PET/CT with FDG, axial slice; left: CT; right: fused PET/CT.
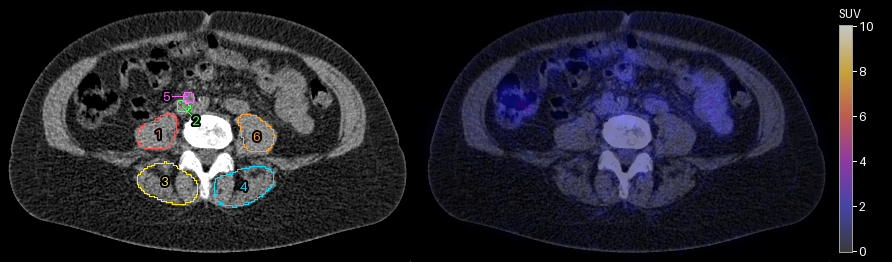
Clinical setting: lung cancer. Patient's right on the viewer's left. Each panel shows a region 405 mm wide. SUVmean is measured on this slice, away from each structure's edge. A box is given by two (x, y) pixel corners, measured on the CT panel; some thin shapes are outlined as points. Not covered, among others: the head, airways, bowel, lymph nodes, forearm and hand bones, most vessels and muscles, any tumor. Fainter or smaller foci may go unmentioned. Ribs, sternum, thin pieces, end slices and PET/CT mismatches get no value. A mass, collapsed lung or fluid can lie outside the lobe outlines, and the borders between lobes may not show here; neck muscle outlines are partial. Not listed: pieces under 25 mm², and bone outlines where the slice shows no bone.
Abdominal level.
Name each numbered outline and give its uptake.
1: right psoas, SUVmean 0.8
2: right common iliac vein
3: right deep back muscles, SUVmean 0.6
4: left deep back muscles, SUVmean 0.6
5: right common iliac artery
6: left psoas, SUVmean 0.8
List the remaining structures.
Left common iliac artery: (198, 97)-(208, 105)
Left common iliac vein: (191, 103)-(203, 108)
Vertebrae (parts of two levels): (183, 115)-(231, 148) and (180, 151)-(193, 168) and (218, 154)-(233, 170) and outline (191, 157) (199, 161) (200, 170) (204, 174) (211, 171) (218, 158) (228, 168) (208, 178) (210, 187) (206, 196) (201, 196) (201, 178) (197, 172) (184, 165); SUVmean 1.1